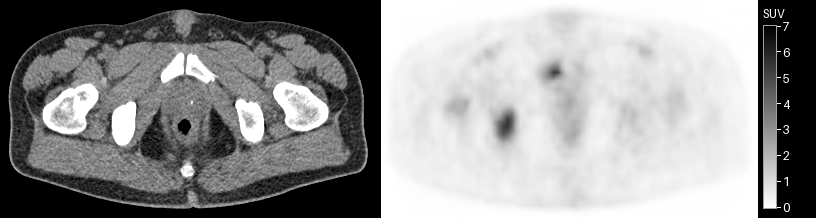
FDG PET/CT, transverse slice; left: CT; right: PET, darker meaning more uptake.
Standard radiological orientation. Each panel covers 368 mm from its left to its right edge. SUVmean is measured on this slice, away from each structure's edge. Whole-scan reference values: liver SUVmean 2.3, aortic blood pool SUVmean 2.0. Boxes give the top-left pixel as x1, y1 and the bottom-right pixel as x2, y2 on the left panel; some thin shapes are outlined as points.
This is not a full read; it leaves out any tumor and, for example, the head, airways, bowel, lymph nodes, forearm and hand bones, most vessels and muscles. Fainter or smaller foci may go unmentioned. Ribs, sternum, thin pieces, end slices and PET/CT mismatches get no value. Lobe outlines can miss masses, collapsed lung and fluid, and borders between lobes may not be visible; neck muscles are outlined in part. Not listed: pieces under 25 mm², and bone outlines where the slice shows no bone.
Pelvic level.
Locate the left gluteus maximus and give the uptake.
At x1=204 y1=129 x2=342 y2=191; SUVmean 0.6.
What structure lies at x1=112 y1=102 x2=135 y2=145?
Right ischium, SUVmean 4.0.
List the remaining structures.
Left femur: x1=273 y1=82 x2=327 y2=130; SUVmean 1.0
Right femur: x1=43 y1=84 x2=98 y2=133; SUVmean 1.1
Left ischium: x1=236 y1=99 x2=264 y2=142; SUVmean 1.4
Left iliopsoas: x1=270 y1=55 x2=294 y2=79; SUVmean 0.6
Right pubic body: x1=161 y1=54 x2=183 y2=82
Left pubic body: x1=187 y1=53 x2=212 y2=82; SUVmean 1.5
Coccyx or lowest sacrum: x1=182 y1=163 x2=192 y2=176
Right iliopsoas: x1=75 y1=58 x2=100 y2=80; SUVmean 0.8
Right gluteus maximus: x1=33 y1=135 x2=172 y2=191; SUVmean 0.6
There is a focus of increased uptake over the right pubic body (peak SUV 5.3 in this picture), at x1=169 y1=69 x2=178 y2=76.